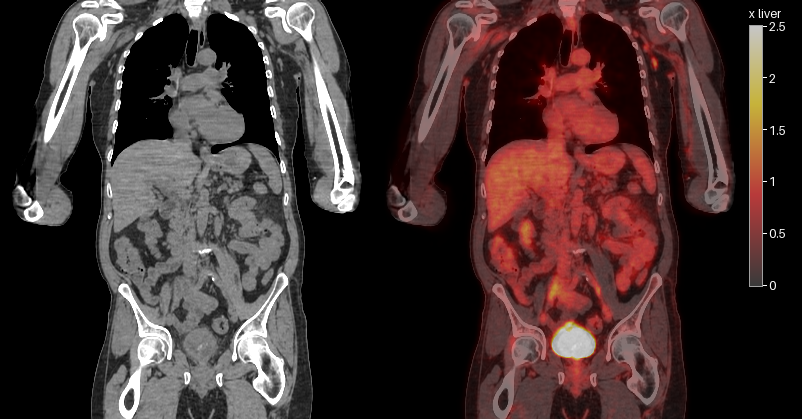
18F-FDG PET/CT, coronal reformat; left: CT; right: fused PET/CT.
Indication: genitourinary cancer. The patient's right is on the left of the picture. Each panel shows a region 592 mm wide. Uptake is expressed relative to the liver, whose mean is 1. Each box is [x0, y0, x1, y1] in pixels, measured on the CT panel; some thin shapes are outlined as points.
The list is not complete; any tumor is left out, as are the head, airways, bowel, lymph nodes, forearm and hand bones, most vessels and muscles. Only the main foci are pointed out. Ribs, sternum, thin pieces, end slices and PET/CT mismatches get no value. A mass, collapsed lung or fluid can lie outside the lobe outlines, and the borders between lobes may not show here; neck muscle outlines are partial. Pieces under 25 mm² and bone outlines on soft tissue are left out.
The plane lies in the middle of the trunk.
Structures:
Urinary bladder: [184, 328, 217, 359]; peak over 2.5 x liver, where the scale ends
Gallbladder: [140, 207, 155, 220]
Liver: [111, 141, 197, 232]; mean uptake on this slice 1.0 times the whole liver's mean
Left lower lobe: outline 253,95 266,95 267,97 278,159 265,146 253,143 235,144 234,146 222,148 213,154 211,149 214,147 233,145 243,138 245,132 244,116 239,112 238,108 246,98; mean uptake 0.2 times the liver's
Right lower lobe: [111, 105, 172, 165]; mean uptake 0.2 times the liver's
Right middle lobe: [120, 92, 171, 113]; mean uptake 0.3 times the liver's
Left upper lobe: [208, 16, 266, 109]; mean uptake 0.2 times the liver's
Right upper lobe: [121, 16, 187, 94]; mean uptake 0.2 times the liver's
Pancreas: [175, 207, 189, 232] and [223, 179, 243, 192]; mean uptake 0.6 times the liver's
Spleen: [249, 145, 278, 182]; mean uptake 0.8 times the liver's
Stomach: [207, 148, 250, 175]; mean uptake 0.9 times the liver's
Myocardium: outline 222,104 231,105 242,114 244,131 237,140 214,143 204,137 202,127 209,135 215,138 228,138 238,131 237,117 230,110 219,107; mean uptake 0.7 times the liver's
Left atrium: [180, 94, 217, 126]; mean uptake 0.8 times the liver's
Right atrium: [169, 108, 193, 134]; mean uptake 0.9 times the liver's
Left ventricle: [204, 108, 237, 137]; mean uptake 0.9 times the liver's
Aorta: [196, 183, 207, 238] and [197, 51, 215, 65]; mean uptake 0.8 times the liver's
Left iliac artery: outline 212,272 215,272 215,273 217,275 218,275 218,277 219,278 220,278 220,280 222,283 222,285 223,286 223,288 224,289 224,291 225,292 225,295 226,296 226,298 228,300 228,301 231,303 231,305 232,306 232,308 233,309 233,310 231,312 231,313 229,313 229,312 228,311 228,303 227,302 227,299 226,298 226,297 224,295 224,294 221,291 221,289 220,288 219,288 219,287 217,285 216,285 216,284 214,282 214,281 213,280 213,278 212,277
Right iliac artery: [193, 277, 202, 288]
Left iliac vein: [231, 311, 237, 321]
Right iliac vein: [167, 316, 172, 324]
Inferior vena cava: [173, 133, 191, 156] and [185, 251, 195, 266] and [185, 229, 194, 248]; mean uptake 1.0 times the liver's
Portal and splenic vein: [159, 182, 184, 197] and [217, 185, 225, 192]; mean uptake 0.8 times the liver's
Pulmonary artery: [179, 69, 218, 90]; mean uptake 0.9 times the liver's
Left gluteus medius: [277, 289, 292, 348]; mean uptake 0.2 times the liver's
Right gluteus medius: [111, 308, 124, 342]; mean uptake 0.2 times the liver's
Left gluteus minimus: [267, 303, 279, 349]; mean uptake 0.2 times the liver's
Right gluteus minimus: [122, 299, 135, 337]; mean uptake 0.2 times the liver's
Left iliopsoas: outline 221,251 224,251 235,262 244,302 253,302 273,284 269,298 254,314 246,318 239,317 226,295 220,274 219,253; mean uptake 0.2 times the liver's
Right iliopsoas: [136, 286, 170, 324]; mean uptake 0.2 times the liver's
Left ilium and acetabulum: outline 279,272 284,272 287,283 267,312 265,322 266,336 263,339 260,337 246,339 238,349 235,361 233,361 234,340 239,328 247,319 259,311 261,306 270,298; mean uptake 0.4 times the liver's
Left inferior pubic (ischiopubic) ramus: [215, 372, 222, 386]
Right ilium and acetabulum: outline 121,283 127,284 131,296 141,313 152,324 159,325 167,330 172,340 172,355 170,358 167,358 167,349 163,348 160,342 155,339 144,339 140,336 138,319 134,309 119,291; mean uptake 0.4 times the liver's
Right inferior pubic (ischiopubic) ramus: [185, 372, 190, 384]
Left clavicle: [267, 0, 284, 2]
Right clavicle: [99, 0, 119, 8]; mean uptake 0.3 times the liver's
Left femur: [238, 335, 284, 403]; mean uptake 0.2 times the liver's
Right femur: outline 146,337 160,338 165,347 165,355 161,361 149,362 141,369 137,408 131,418 124,418 120,414 120,396 133,372 138,368 138,344 142,338; mean uptake 0.2 times the liver's
Left humerus: outline 314,60 330,98 353,174 352,184 344,181 341,185 344,189 351,189 351,192 338,203 332,203 331,200 331,192 335,184 335,167 332,148 320,109 and [286, 1, 313, 40]; mean uptake 0.1 times the liver's
Right humerus: outline 82,12 90,12 95,15 102,25 102,31 99,37 90,42 85,51 61,118 49,140 44,143 44,132 50,108 73,53 76,37 73,21 and [16, 186, 31, 207]; mean uptake 0.2 times the liver's
Left scapula: [265, 3, 290, 31]; mean uptake 0.3 times the liver's
Right scapula: [99, 10, 122, 40] and [82, 0, 98, 11]; mean uptake 0.4 times the liver's
Vertebrae (parts of two levels): [185, 0, 208, 5] and [186, 6, 201, 17]
Right ribs: [152, 18, 162, 25] and [135, 32, 141, 40] and [123, 50, 129, 56] and [119, 66, 124, 72] and [117, 81, 121, 88] and [115, 100, 119, 110] and [112, 120, 117, 132] and [108, 149, 112, 160] and [108, 185, 111, 197]
Left ribs: [226, 13, 237, 20] and [248, 26, 255, 33] and [258, 42, 263, 49] and [263, 57, 267, 63] and [266, 70, 271, 77] and [267, 86, 272, 96] and [271, 107, 275, 118] and [275, 132, 280, 144] and [281, 161, 284, 172] and [285, 193, 287, 204]